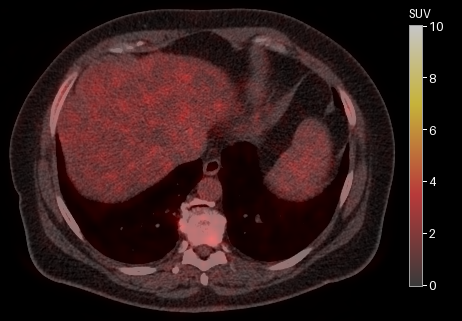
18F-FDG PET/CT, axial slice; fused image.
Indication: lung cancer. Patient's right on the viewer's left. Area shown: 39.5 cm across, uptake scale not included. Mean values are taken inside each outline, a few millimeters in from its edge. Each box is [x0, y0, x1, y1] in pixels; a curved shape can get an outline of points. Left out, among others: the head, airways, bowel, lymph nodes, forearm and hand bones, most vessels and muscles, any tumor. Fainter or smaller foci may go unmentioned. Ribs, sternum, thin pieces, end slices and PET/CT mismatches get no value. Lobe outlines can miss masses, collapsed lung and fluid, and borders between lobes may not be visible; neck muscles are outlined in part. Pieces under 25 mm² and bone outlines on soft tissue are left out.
Level of the lung bases and upper abdomen.
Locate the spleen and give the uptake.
At [267, 119, 330, 193]; SUVmean 1.7, similar to the liver.
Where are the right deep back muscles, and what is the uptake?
At [146, 267, 199, 289]; SUVmean 0.9.
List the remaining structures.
Left deep back muscles: [211, 267, 257, 287]; SUVmean 0.7
Vertebrae (parts of three levels): [188, 214, 225, 247] and [186, 250, 194, 256] and [212, 253, 222, 256] and [181, 256, 226, 270] and [174, 262, 179, 272] and [201, 273, 206, 283]
Inferior vena cava: [175, 133, 206, 161]; SUVmean 1.8, similar to the liver
Left ribs: [341, 93, 354, 126] and [340, 173, 351, 207] and [269, 250, 308, 269]
Aorta: [197, 177, 222, 201]; SUVmean 1.6, below the liver
Right lower lobe: [57, 142, 200, 263]; SUVmean 0.6, well below the liver
Liver: [58, 53, 233, 198]; SUVmean 1.9
Left lower lobe: [220, 144, 348, 261] and [335, 99, 342, 107]; SUVmean 0.6, well below the liver
Right ribs: outline 74,74 73,83 57,113 52,136 50,133 52,105 60,88 and [58, 197, 82, 240] and [179, 241, 187, 251] and [121, 267, 155, 273]